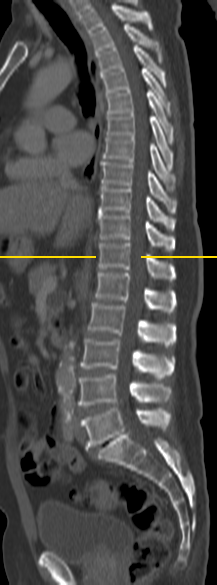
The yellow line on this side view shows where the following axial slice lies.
Level: T12.
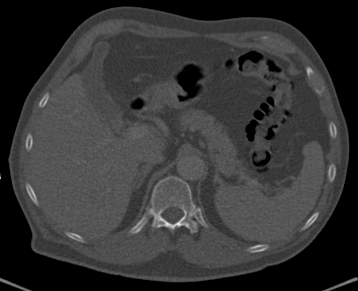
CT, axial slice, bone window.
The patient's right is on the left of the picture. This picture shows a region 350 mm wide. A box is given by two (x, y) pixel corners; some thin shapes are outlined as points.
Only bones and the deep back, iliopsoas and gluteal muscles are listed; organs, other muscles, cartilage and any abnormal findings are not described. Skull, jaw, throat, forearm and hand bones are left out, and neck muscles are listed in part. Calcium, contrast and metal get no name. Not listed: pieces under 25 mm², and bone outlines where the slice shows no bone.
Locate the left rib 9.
At (329, 164)-(335, 180).
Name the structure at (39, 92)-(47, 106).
Right rib 8.
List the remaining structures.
Right rib 10: (25, 183)-(37, 203)
T12: (150, 177)-(197, 233)
Right rib 12: (128, 210)-(150, 233)
Right rib 9: (25, 134)-(32, 150)
Left rib 12: (194, 208)-(207, 227)
Left rib 11: (248, 244)-(268, 251)
Left rib 10: (302, 212)-(318, 230)
Right rib 11: (64, 232)-(83, 240)
Left paraspinal muscles: (178, 234)-(240, 265)
Left rib 8: (330, 121)-(335, 137)
Right paraspinal muscles: (101, 232)-(167, 260)